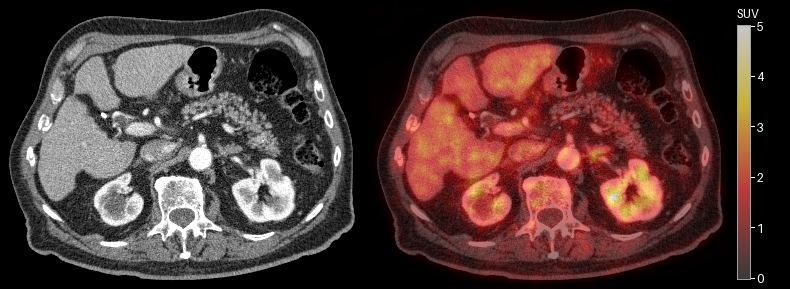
[18F]FDG PET/CT, axial view; left: CT; right: fused PET/CT.
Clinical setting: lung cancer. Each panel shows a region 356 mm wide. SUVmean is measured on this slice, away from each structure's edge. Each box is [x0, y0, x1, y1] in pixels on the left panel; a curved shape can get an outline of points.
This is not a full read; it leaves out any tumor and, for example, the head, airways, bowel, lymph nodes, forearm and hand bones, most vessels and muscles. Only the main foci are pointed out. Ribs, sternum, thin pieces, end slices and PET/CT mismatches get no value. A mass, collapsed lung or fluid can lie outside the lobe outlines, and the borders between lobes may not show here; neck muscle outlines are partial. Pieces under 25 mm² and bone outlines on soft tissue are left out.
Abdomen.
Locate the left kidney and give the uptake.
At [232, 158, 294, 222]; SUVmean 2.8.
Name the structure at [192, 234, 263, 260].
Left deep back muscles, SUVmean 1.1.
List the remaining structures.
Pancreas: outline 221,92 235,93 241,98 241,103 255,113 263,128 274,137 277,156 249,145 249,132 236,128 238,126 227,119 223,111 182,112 190,101 212,95 217,97; SUVmean 1.2
Portal and splenic vein: [125, 123, 155, 136] and [221, 123, 234, 134]
Left ribs: [315, 84, 323, 100] and [324, 110, 332, 126] and [335, 146, 340, 163] and [307, 203, 321, 219] and [244, 232, 274, 239]
Right deep back muscles: [125, 238, 177, 259]; SUVmean 0.9
Aorta: [189, 147, 211, 169]; SUVmean 2.1
Inferior vena cava: [141, 140, 171, 160]; SUVmean 2.1
Liver: [38, 95, 135, 200] and [113, 44, 194, 96] and [75, 56, 118, 109]; SUVmean 2.1
Right adrenal gland: [135, 160, 141, 165]
Left psoas: [213, 201, 217, 212]
Right psoas: [153, 209, 157, 217]
Left adrenal gland: [219, 144, 241, 156]
Right kidney: [95, 172, 143, 225]; SUVmean 2.2
Vertebrae (parts of two levels): [147, 177, 221, 239] and [181, 246, 189, 257]; SUVmean 2.0
Right ribs: [39, 115, 51, 129] and [27, 147, 34, 165] and [42, 204, 60, 219] and [101, 241, 124, 246]
Stomach: [175, 46, 221, 96]; SUVmean 0.8
On PET there is increased uptake at [242, 191, 249, 201], in or next to the left kidney (peak above SUV 5, the top of the scale).